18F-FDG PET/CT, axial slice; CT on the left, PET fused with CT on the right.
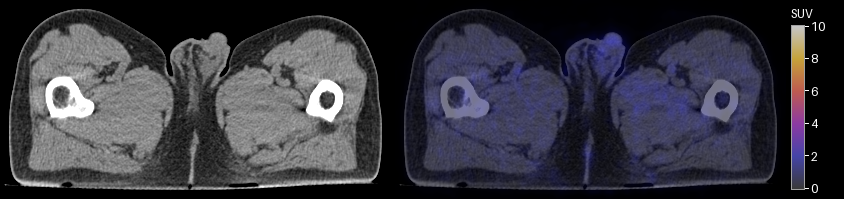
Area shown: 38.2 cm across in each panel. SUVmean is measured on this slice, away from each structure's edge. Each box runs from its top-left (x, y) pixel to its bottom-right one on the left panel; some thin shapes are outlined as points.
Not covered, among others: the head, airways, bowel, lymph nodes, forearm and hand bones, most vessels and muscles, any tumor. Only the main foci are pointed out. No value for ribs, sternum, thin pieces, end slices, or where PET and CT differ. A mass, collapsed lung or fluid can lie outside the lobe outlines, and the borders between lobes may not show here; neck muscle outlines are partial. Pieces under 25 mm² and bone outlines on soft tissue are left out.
Level of the upper thighs, below the pelvic bones.
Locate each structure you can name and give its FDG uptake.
| Structure | Location | Uptake |
|---|---|---|
| left gluteus maximus | (281, 133) to (351, 167) | SUVmean about 0.4 |
| right gluteus maximus | (34, 125) to (109, 168) | SUVmean about 0.5 |
| left femur | (306, 79) to (342, 120) | SUVmean about 0.6 |
| right femur | (45, 76) to (92, 118) | SUVmean about 0.7 |